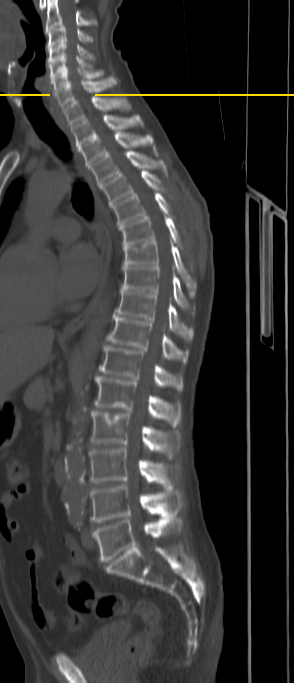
Sagittal CT along the spine; the yellow line, broken over the vertebra, marks the level of the next picture.
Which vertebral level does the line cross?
The line crosses the C7 vertebral body.
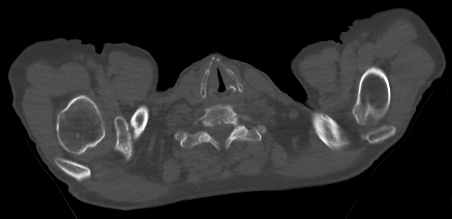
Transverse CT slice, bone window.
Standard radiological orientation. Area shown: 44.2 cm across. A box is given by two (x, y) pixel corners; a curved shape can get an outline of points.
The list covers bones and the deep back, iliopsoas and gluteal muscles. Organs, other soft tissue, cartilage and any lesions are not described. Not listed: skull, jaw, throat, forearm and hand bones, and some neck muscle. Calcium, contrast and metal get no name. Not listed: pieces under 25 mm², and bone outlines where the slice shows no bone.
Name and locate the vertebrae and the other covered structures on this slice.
On this slice:
- C7 vertebra: outline (217, 105) (230, 106) (238, 116) (237, 124) (246, 129) (244, 137) (235, 138) (227, 149) (224, 143) (235, 127) (233, 124) (204, 125) (199, 120) (193, 124) (206, 109) and (199, 134)-(219, 149) and (241, 116)-(251, 121)
- Part of T1: (180, 132)-(206, 147) and (244, 128)-(260, 141)
- Left 1st rib: (258, 127)-(264, 132)
- Right 1st rib: (175, 132)-(183, 138)
- Left clavicle: (312, 113)-(349, 150)
- Right clavicle: (129, 106)-(147, 142)
- Left humerus: (354, 65)-(390, 125)
- Right humerus: (56, 94)-(105, 154)
- Left scapula: (362, 122)-(395, 142)
- Right scapula: (112, 117)-(132, 159) and (55, 157)-(90, 181)
- Left deep back muscles (part): (230, 143)-(262, 171)
- Right deep back muscles (part): (184, 147)-(215, 174)